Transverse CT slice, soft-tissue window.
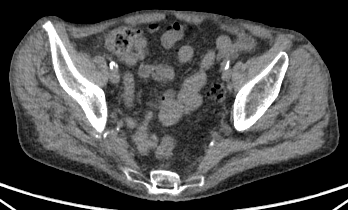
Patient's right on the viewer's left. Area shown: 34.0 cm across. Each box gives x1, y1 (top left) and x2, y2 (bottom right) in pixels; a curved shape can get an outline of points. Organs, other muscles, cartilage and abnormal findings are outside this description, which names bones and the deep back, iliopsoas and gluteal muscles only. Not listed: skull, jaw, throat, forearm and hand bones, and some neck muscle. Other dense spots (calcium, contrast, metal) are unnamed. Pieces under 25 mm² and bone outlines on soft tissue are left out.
Pelvis.
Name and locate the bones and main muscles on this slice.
On this slice:
- Left iliac bone: x1=233 y1=52 x2=288 y2=130
- Right iliac bone: outline 47,22 72,65 103,93 106,117 101,132 58,80 49,35 43,26
- Sacrum: x1=124 y1=169 x2=203 y2=194
- Left gluteus maximus: outline 314,128 321,130 322,141 312,150 256,165 219,183 210,183 212,174 237,155 282,144
- Right gluteus maximus: outline 35,119 48,121 81,146 108,160 121,172 123,179 115,179 44,145 37,136
- Left gluteus medius: outline 305,59 311,59 322,74 324,105 320,116 295,137 256,143 259,135 300,101 306,87
- Right gluteus medius: outline 24,48 30,50 36,84 72,117 88,136 86,139 73,135 53,121 36,118 27,110 18,94 15,74 17,56
- Left gluteus minimus: outline 298,56 303,57 304,64 297,95 269,124 261,127 259,122 284,91 291,63
- Right gluteus minimus: outline 39,37 45,41 52,74 77,103 80,116 58,99 38,76 34,49
- Left iliopsoas muscle: outline 276,39 285,42 286,46 250,80 236,87 230,77 232,68 262,53
- Right iliopsoas muscle: x1=64 y1=40 x2=106 y2=84